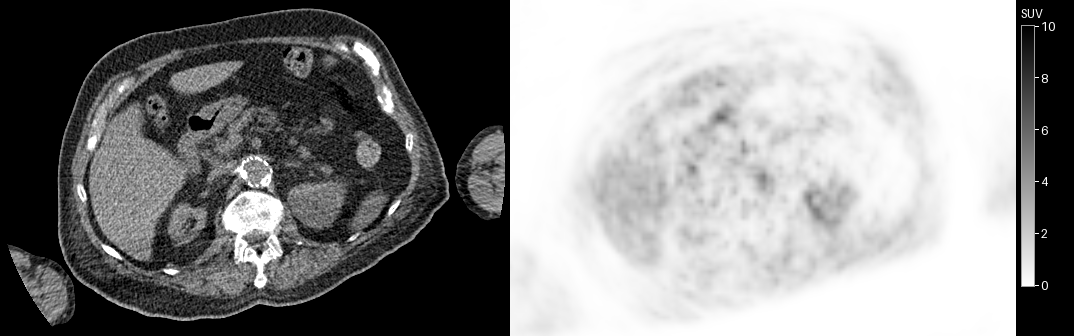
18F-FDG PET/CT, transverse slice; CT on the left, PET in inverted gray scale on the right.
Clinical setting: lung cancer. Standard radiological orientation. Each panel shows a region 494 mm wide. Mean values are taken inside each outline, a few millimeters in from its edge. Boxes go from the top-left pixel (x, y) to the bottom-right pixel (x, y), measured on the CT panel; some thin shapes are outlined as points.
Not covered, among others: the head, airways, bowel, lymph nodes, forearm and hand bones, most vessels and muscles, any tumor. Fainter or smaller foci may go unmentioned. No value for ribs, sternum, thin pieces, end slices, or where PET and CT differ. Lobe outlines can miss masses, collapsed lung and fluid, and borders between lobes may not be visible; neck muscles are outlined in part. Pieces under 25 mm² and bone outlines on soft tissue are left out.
Abdominal level.
Structures:
- Left adrenal gland: (285, 161) to (299, 166)
- Left kidney: (288, 180) to (345, 228); SUVmean 3.1
- Right kidney: (168, 204) to (205, 245); SUVmean 1.9
- Liver: (89, 104) to (185, 260) and (169, 61) to (242, 92); SUVmean 2.2
- Pancreas: outline (254, 109) (248, 122) (228, 140) (237, 144) (233, 151) (230, 154) (217, 154) (214, 151) (214, 138) (227, 138) (229, 124) (239, 120) (248, 110) and (258, 107) to (276, 123) and (297, 146) to (310, 157); SUVmean 1.6
- Spleen: (351, 195) to (385, 228)
- Stomach: (195, 95) to (247, 131); SUVmean 2.9; within 1 cm of its outline or inside it: peak SUV 6.0 in this picture
- Aorta: (242, 157) to (271, 185); SUVmean 2.5
- Inferior vena cava: (211, 160) to (236, 176)
- Portal and splenic vein: (229, 133) to (242, 143)
- Left deep back muscles: (269, 247) to (333, 288); SUVmean 1.5
- Right deep back muscles: (183, 258) to (251, 294); SUVmean 1.1
- Left psoas: (286, 210) to (296, 232)
- Right psoas: (214, 217) to (225, 242)
- Vertebrae (parts of two levels): (225, 192) to (282, 262) and (266, 233) to (282, 256) and outline (248, 247) (254, 250) (258, 260) (262, 259) (265, 250) (270, 249) (273, 252) (274, 257) (262, 264) (262, 274) (265, 277) (262, 286) (255, 285) (258, 274) (257, 264) (245, 260) (245, 250); SUVmean 1.5
- Right ribs: (89, 138) to (94, 146) and (77, 184) to (85, 200) and (101, 244) to (120, 259) and (163, 269) to (176, 274)
- Left ribs: (380, 96) to (391, 111) and (406, 133) to (411, 149) and (389, 200) to (399, 212) and (349, 233) to (358, 239)
On PET there is increased uptake at (296, 193) to (313, 219), in or next to the left kidney (peak SUV 5.2 in this picture).